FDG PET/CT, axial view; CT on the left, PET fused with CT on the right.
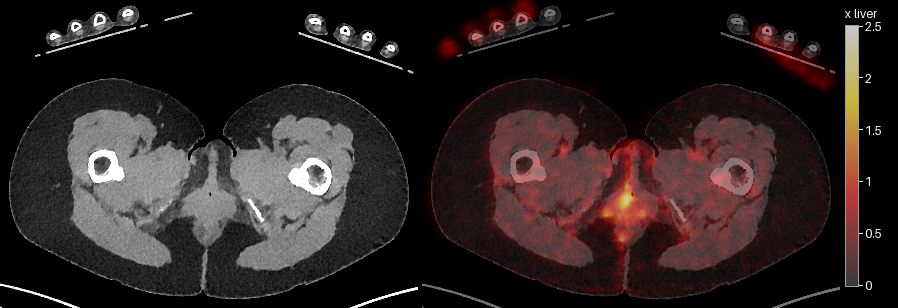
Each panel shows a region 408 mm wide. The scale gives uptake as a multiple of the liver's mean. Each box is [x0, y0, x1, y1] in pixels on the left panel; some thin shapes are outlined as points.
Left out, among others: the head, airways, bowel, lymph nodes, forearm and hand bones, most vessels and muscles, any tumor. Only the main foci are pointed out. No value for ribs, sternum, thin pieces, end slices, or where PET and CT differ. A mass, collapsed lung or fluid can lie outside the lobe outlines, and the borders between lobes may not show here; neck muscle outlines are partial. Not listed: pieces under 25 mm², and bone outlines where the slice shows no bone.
Pelvic level.
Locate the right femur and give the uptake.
At [88, 147, 122, 182]; mean uptake 0.3 times the liver's.
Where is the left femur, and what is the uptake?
At [289, 155, 331, 194]; mean uptake 0.3 times the liver's.
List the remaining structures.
Left inferior pubic (ischiopubic) ramus and ischium: [248, 199, 264, 224]
Right gluteus maximus: [74, 190, 167, 263]; mean uptake 0.3 times the liver's
Left gluteus maximus: [242, 202, 338, 268]; mean uptake 0.2 times the liver's
There is also increased uptake at [202, 196, 206, 203] (peak uptake 2.4 times the liver's mean), outside the named organs.